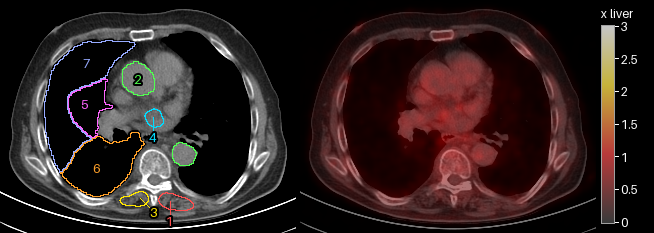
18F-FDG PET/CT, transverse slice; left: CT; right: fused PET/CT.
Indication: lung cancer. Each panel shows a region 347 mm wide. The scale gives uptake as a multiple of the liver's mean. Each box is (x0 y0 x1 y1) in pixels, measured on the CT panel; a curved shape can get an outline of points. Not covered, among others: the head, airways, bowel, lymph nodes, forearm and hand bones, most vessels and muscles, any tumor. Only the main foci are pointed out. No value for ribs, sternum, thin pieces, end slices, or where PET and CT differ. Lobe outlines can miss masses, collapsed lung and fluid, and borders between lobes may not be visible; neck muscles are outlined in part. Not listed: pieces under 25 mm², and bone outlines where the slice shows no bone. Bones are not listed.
Chest.
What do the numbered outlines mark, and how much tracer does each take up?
1: left deep back muscles, mean uptake 0.4 times the liver's
2: aorta, mean uptake 0.7 times the liver's
3: right deep back muscles, mean uptake 0.4 times the liver's
4: left atrium
5: right middle lobe
6: right lower lobe, mean uptake 0.3 times the liver's
7: right upper lobe, mean uptake 0.2 times the liver's
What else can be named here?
Left lower lobe: (179 136 248 194) and (176 126 187 132); mean uptake 0.2 times the liver's
Left upper lobe: (164 32 249 145); mean uptake 0.2 times the liver's
Junction of the right ventricular outflow tract and the main pulmonary artery: (149 52 181 84); mean uptake 0.5 times the liver's
Pulmonary artery: (106 119 122 130)